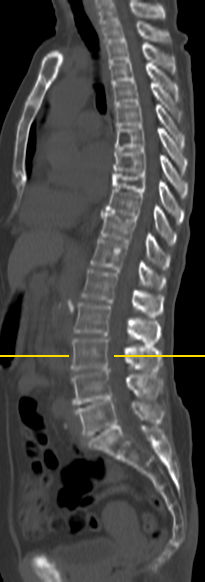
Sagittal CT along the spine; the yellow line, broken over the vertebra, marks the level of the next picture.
The slice is at L3.
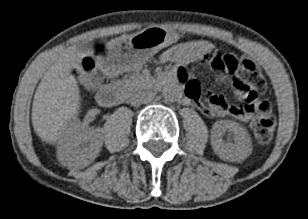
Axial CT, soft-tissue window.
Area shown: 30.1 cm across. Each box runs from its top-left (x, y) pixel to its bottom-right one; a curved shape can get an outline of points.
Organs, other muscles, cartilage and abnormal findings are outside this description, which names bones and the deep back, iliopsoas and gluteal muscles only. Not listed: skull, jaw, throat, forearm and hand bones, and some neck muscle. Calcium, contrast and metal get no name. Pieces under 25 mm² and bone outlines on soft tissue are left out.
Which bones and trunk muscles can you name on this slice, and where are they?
L3 vertebra at (135, 106) to (183, 196). Left deep back muscles: (164, 161) to (223, 200). Right deep back muscles at (84, 163) to (149, 200). Left psoas at (181, 109) to (206, 151). The right psoas is at (104, 109) to (131, 149).